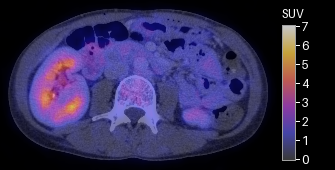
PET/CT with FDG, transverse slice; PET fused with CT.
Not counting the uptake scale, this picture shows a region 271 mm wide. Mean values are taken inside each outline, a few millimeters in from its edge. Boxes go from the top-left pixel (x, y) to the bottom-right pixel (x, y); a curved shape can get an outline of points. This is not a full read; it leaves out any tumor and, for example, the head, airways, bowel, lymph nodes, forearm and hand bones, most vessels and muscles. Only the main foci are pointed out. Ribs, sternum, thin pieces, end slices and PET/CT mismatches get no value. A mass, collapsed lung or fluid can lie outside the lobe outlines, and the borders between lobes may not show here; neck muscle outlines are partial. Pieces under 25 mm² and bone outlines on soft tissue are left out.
Abdomen.
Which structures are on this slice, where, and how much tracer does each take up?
Left kidney at (182, 108) to (210, 127). Right kidney, (30, 48) to (89, 125), SUVmean 2.9. Pancreas at (114, 42) to (139, 55). The stomach is at (136, 19) to (196, 36), SUVmean 1.3. The aorta is at (133, 57) to (147, 72). Inferior vena cava (105, 60) to (129, 78): SUVmean 1.1. The left deep back muscles are at (140, 125) to (199, 155), SUVmean 0.6. The right deep back muscles are at (70, 122) to (130, 155), SUVmean 0.6. Left psoas, (159, 82) to (175, 115), SUVmean 0.6. Right psoas (91, 80) to (110, 112): SUVmean 0.5. Vertebra (93, 76) to (159, 133): SUVmean 1.8.
On PET there is increased uptake at (42, 91) to (51, 105), (55, 60) to (72, 70) and (65, 99) to (78, 112), in or next to the right kidney (highest among them: peak SUV 5.7 in this picture).